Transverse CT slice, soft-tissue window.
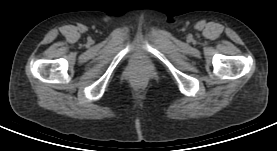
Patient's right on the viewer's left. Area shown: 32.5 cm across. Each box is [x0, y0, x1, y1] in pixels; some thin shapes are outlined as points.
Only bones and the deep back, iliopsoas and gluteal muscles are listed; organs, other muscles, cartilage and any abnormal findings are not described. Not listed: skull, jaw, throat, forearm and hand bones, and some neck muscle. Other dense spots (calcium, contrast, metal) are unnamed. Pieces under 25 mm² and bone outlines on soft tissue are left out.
Pelvis.
Structures:
Left inferior pubic (ischiopubic) ramus and ischium: outline 144,42 161,53 175,69 197,80 198,89 194,95 181,92 173,74 160,59 143,47
Right inferior pubic (ischiopubic) ramus and ischium: outline 127,46 130,48 111,71 101,96 89,100 84,89 98,80 113,59
Left femur: [212, 53, 252, 78]
Right femur: [31, 58, 68, 82]
Left gluteus maximus: [168, 83, 240, 120]
Right gluteus maximus: [33, 83, 112, 118]
Left iliopsoas: [204, 46, 215, 56]
Right iliopsoas: [67, 54, 73, 60]